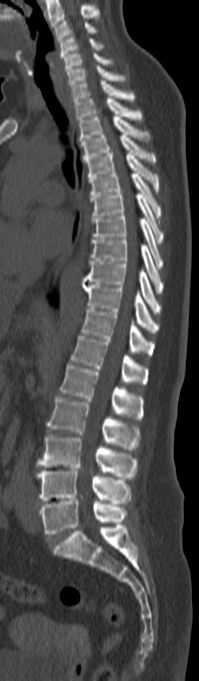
CT, side view through the middle of the spine, bone window.
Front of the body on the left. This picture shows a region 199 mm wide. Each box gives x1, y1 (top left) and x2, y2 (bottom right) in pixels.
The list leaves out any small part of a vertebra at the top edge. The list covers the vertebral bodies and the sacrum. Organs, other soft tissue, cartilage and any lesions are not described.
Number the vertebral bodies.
The vertebral bodies shown are:
- C2: x1=46 y1=0 x2=64 y2=26 (only partly shown)
- C3: x1=56 y1=24 x2=68 y2=36
- C4: x1=60 y1=39 x2=74 y2=52
- C5: x1=65 y1=54 x2=80 y2=65
- C6: x1=68 y1=69 x2=84 y2=81
- C7: x1=72 y1=84 x2=88 y2=98
- T1: x1=75 y1=100 x2=94 y2=117
- T2: x1=80 y1=120 x2=100 y2=137
- T3: x1=85 y1=138 x2=107 y2=155
- T4: x1=88 y1=156 x2=112 y2=175
- T5: x1=92 y1=175 x2=118 y2=194
- T6: x1=95 y1=195 x2=123 y2=215
- T7: x1=97 y1=217 x2=126 y2=236
- T8: x1=94 y1=240 x2=126 y2=260
- T9: x1=90 y1=261 x2=126 y2=284
- T10: x1=89 y1=286 x2=121 y2=310
- T11: x1=83 y1=311 x2=115 y2=336
- T12: x1=72 y1=337 x2=106 y2=365
- L1: x1=61 y1=366 x2=97 y2=397
- L2: x1=50 y1=399 x2=88 y2=431
- L3: x1=42 y1=436 x2=80 y2=467
- L4: x1=40 y1=471 x2=76 y2=499
- L5: x1=42 y1=501 x2=77 y2=533
- Sacrum and coccyx: x1=53 y1=528 x2=158 y2=671